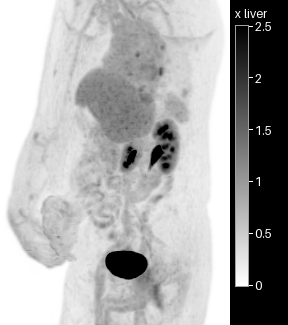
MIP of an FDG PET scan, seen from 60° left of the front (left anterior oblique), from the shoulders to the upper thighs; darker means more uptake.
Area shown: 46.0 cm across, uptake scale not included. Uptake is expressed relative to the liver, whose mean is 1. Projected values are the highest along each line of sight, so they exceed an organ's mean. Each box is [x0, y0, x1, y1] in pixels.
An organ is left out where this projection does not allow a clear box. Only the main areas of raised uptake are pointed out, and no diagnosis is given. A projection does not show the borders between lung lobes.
| Structure | Location | Uptake |
|---|---|---|
| liver | [71, 68, 159, 150] | projected value about 1.1 x the liver's mean |
| spleen | [158, 91, 190, 128] | projected value about 0.7 x the liver's mean |
| left kidney | [148, 119, 181, 177] | peak above 2.5 times the liver's mean, the top of the scale |
| right kidney | [116, 139, 146, 176] | peak above 2.5 times the liver's mean, the top of the scale |
| urinary bladder | [104, 250, 149, 280] | peak above 2.5 times the liver's mean, the top of the scale |